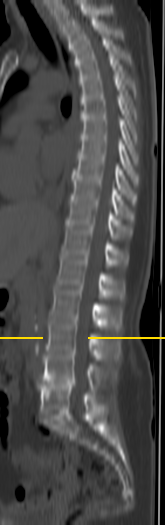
The yellow line on this side view shows where the following axial slice lies.
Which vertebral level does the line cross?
The line crosses the L3 vertebral body.
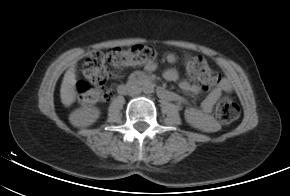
Axial CT, soft-tissue window.
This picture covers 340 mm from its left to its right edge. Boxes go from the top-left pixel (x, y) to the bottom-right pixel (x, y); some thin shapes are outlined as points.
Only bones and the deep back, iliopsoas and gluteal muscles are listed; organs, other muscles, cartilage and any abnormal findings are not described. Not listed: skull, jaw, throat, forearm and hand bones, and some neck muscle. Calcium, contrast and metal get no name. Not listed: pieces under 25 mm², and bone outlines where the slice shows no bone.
The part of L2 is at (128, 136) to (132, 140). L3 vertebra: outline (141, 97) (152, 102) (156, 123) (173, 129) (145, 134) (140, 148) (135, 134) (129, 134) (124, 139) (122, 132) (106, 128) (122, 126) (127, 121) (126, 110) (129, 102). Left deep back muscles at (145, 133) to (191, 164). Right deep back muscles at (89, 133) to (137, 161). Left psoas: (160, 100) to (179, 124). Right psoas at (108, 96) to (123, 122).